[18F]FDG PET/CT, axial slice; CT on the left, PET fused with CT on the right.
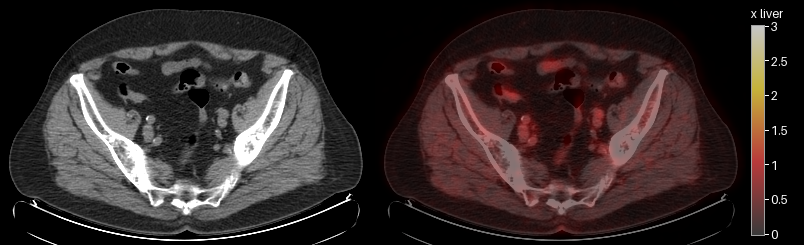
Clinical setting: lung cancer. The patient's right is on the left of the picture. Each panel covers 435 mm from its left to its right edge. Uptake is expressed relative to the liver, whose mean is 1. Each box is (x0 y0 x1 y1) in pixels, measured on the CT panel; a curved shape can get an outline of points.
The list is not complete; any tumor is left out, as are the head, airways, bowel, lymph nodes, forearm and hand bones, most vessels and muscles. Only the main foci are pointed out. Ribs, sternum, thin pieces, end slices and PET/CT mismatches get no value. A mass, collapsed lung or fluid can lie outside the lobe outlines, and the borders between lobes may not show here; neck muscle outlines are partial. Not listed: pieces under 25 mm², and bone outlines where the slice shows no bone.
Pelvis.
| Structure | Location | Uptake |
|---|---|---|
| left iliac artery | (218 109 227 115) | - |
| right iliac artery | (146 115 154 122) | - |
| left iliac vein | (217 115 226 127) | - |
| right iliac vein | (143 124 152 136) | - |
| left gluteus maximus | outline 313,151 319,152 321,156 322,168 317,177 266,196 233,213 222,213 223,202 259,174 | about 0.2 x liver |
| right gluteus maximus | (53 159 150 213) | about 0.3 x liver |
| left gluteus medius | outline 307,85 314,91 318,112 318,129 311,149 304,154 259,166 295,121 | about 0.3 x liver |
| right gluteus medius | outline 58,95 65,100 65,109 72,126 88,146 115,167 114,172 100,169 76,157 57,155 52,151 47,141 46,122 52,100 | about 0.4 x liver |
| left gluteus minimus | outline 292,78 296,78 302,85 293,118 281,135 271,145 266,146 266,139 284,111 288,84 | about 0.3 x liver |
| right gluteus minimus | outline 69,89 76,96 82,116 106,147 106,155 90,144 74,122 68,106 | about 0.4 x liver |
| left iliopsoas muscle | outline 274,74 279,81 262,111 248,128 238,130 231,119 232,109 253,97 | about 0.3 x liver |
| right iliopsoas muscle | (92 92 138 136) | about 0.3 x liver |
| left iliac bone | outline 285,70 292,74 278,122 255,157 244,166 238,167 235,155 237,137 253,126 262,115 and (229 175 235 182) | about 0.4 x liver |
| right iliac bone | outline 77,74 82,75 84,86 103,121 135,145 145,176 142,187 137,187 125,175 105,142 88,124 78,92 70,82 71,77 | about 0.4 x liver |
| sacrum | outline 136,147 142,152 148,179 154,187 169,189 179,183 194,186 203,190 196,195 196,199 203,202 211,195 208,190 226,181 224,195 217,205 199,204 186,214 183,207 172,203 175,196 170,192 162,196 161,203 151,204 144,189 146,176 | about 0.3 x liver |